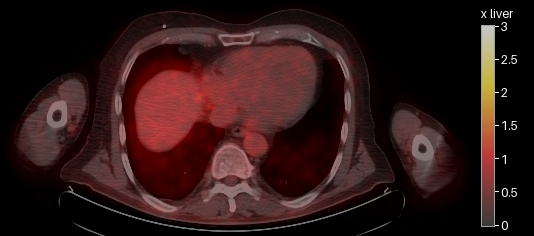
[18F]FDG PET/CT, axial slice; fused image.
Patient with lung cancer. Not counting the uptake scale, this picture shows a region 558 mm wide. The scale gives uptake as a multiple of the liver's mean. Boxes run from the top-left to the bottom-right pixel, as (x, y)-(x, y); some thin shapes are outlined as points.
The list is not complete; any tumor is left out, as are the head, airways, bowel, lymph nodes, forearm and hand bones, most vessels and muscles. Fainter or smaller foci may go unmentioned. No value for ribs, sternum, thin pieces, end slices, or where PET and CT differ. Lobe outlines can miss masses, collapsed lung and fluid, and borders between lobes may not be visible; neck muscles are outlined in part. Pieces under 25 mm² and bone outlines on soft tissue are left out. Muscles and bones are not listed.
Lower chest and upper abdomen.
Liver, (136, 74)-(199, 147), here 0.9 times the whole liver's mean. Lower lobe of the left lung (261, 119)-(340, 197): about 0.3 x liver. Lower lobe of the right lung (124, 108)-(224, 200): about 0.5 x liver. Middle lobe of the right lung, outline (161, 46) (174, 46) (181, 56) (187, 56) (187, 68) (157, 70) (139, 87) (132, 107) (124, 110) (122, 102) (126, 81) (135, 61) (150, 49), about 0.4 x liver. Upper lobe of the left lung (303, 61)-(343, 125): about 0.1 x liver. Heart muscle, outline (290, 48) (301, 48) (312, 57) (316, 66) (315, 89) (307, 109) (300, 117) (289, 124) (275, 126) (271, 122) (290, 114) (306, 93) (310, 78) (306, 58) (297, 53) (287, 56) (278, 64) (268, 83) (252, 102) (248, 99) (248, 94) (267, 65), about 0.5 x liver. The left atrium is at (243, 106)-(270, 126). Right atrium (202, 75)-(245, 119): about 0.7 x liver. The left ventricle is at (253, 54)-(309, 121), about 0.4 x liver. Right ventricle, (216, 46)-(286, 96), about 0.6 x liver. The aorta is at (244, 133)-(267, 156), about 0.7 x liver. IVC at (211, 111)-(235, 125).